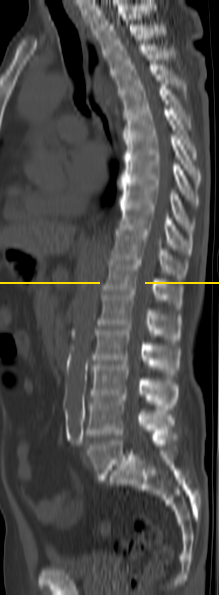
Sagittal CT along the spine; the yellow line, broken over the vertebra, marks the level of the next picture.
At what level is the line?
The slice is at T12.
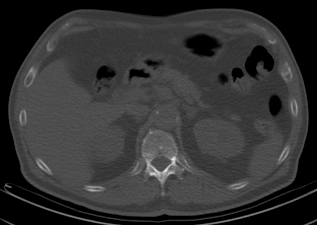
Transverse CT slice, bone window.
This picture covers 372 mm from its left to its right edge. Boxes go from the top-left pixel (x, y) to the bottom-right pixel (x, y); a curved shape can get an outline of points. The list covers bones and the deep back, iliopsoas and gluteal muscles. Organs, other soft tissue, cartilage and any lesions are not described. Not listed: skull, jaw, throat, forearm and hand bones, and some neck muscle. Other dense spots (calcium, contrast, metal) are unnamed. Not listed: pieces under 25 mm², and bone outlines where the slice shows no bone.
T12: (142, 130) to (183, 187). Left rib 8 at (282, 68) to (292, 81). Left rib 9: (291, 100) to (297, 116). Left rib 10 at (277, 147) to (288, 164). The left rib 11 is at (228, 182) to (247, 189). The left rib 12 is at (179, 156) to (192, 171). Right rib 8 at (24, 68) to (34, 86). Right rib 9 at (19, 110) to (25, 125). The right rib 10 is at (36, 159) to (51, 174). Right rib 11 at (85, 186) to (104, 191). The right rib 12 is at (133, 160) to (143, 173). Left paraspinal muscles at (168, 176) to (222, 202). Right paraspinal muscles at (105, 178) to (157, 202).